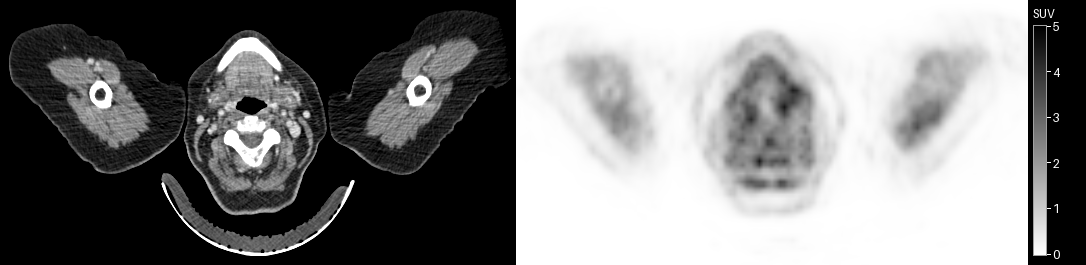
PET/CT with FDG, axial view; left: CT; right: PET, darker meaning more uptake.
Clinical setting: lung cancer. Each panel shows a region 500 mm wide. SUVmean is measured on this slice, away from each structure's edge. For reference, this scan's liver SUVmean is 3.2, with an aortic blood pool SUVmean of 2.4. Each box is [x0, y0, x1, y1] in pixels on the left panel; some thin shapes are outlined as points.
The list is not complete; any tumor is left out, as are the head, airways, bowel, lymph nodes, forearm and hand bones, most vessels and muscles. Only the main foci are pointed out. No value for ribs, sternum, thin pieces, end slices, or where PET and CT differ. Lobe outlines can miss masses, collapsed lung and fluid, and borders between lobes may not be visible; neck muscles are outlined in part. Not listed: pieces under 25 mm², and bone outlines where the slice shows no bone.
Level of the upper cervical spine.
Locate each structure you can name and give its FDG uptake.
The left humerus is at [407, 75, 431, 105], mean SUV 1.6. The right humerus is at [89, 80, 111, 108], mean SUV 1.5. Cervical vertebrae (parts of two levels), [244, 116, 257, 124] and [238, 121, 245, 131] and [257, 122, 263, 129] and [224, 130, 237, 143] and [264, 130, 279, 140] and [229, 136, 277, 166], mean SUV 2.5.